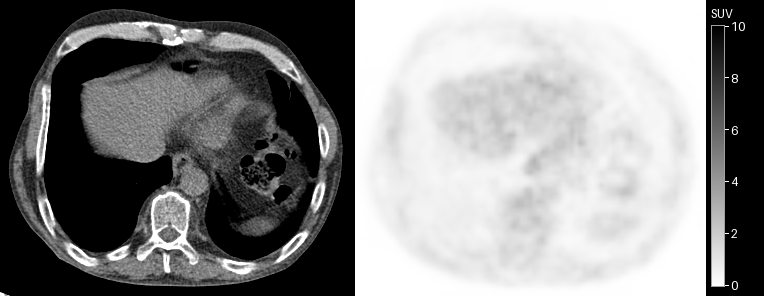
FDG PET/CT, axial view; left: CT; right: PET, darker meaning more uptake.
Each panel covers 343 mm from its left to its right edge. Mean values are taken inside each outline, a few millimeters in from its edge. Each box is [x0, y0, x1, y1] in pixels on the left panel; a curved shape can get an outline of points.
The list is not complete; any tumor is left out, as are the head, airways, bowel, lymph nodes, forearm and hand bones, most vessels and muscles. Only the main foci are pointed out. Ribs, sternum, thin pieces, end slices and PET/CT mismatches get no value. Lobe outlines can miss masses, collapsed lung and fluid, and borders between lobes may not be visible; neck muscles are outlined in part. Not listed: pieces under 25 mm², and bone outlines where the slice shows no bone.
Lower chest and upper abdomen.
Structures:
Liver: [83, 78, 183, 152]; SUVmean 1.8
Left lower lobe: outline 213,192 230,228 247,237 269,234 293,210 298,212 298,222 292,234 269,253 252,259 233,256 214,242 208,229 207,213 and [242, 157, 250, 165]
Right lower lobe: [45, 84, 170, 251]; SUVmean 0.6
Right middle lobe: [51, 40, 163, 103]; SUVmean 0.3
Left upper lobe: [268, 72, 318, 174]; SUVmean 0.4
Spleen: [260, 220, 266, 225]
Myocardium: [222, 89, 243, 119]
Right ventricle: [179, 72, 230, 108]
Aorta: [180, 167, 207, 196]; SUVmean 1.2
Inferior vena cava: [125, 137, 164, 162]; SUVmean 1.5
Left deep back muscles: [171, 255, 219, 277]; SUVmean 1.0
Right deep back muscles: [119, 254, 161, 274]; SUVmean 1.0
Sternum: [163, 26, 182, 44]
Vertebrae (parts of two levels): [137, 192, 198, 263] and [164, 254, 169, 271]; SUVmean 1.9
Right ribs: [57, 41, 76, 55] and [37, 129, 46, 172] and [39, 200, 55, 234] and [68, 244, 96, 265] and [108, 246, 129, 259]
Left ribs: [282, 61, 301, 83] and [319, 126, 327, 157] and [311, 183, 324, 211] and [274, 232, 306, 263] and [217, 258, 252, 273]